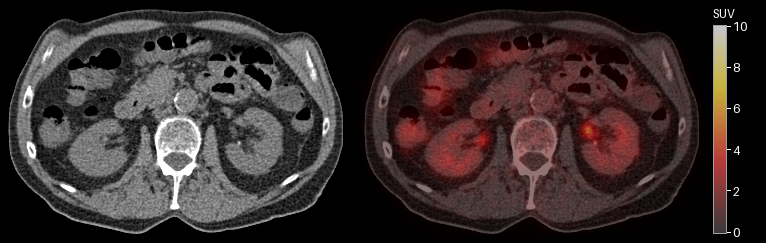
[18F]FDG PET/CT, axial view; left: CT; right: fused PET/CT.
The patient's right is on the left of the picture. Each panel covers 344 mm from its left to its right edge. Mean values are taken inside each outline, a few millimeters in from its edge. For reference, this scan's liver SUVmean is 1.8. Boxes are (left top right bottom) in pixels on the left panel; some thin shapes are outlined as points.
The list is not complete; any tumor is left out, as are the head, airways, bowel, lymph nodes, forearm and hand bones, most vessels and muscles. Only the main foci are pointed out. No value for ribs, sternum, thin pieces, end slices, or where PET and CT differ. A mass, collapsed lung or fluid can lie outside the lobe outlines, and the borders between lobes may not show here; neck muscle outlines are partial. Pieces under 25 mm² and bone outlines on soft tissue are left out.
The slice passes through the abdomen.
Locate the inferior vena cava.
At (149 96 166 107).
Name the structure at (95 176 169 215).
Right deep back muscles, SUVmean about 0.6.
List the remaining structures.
Right kidney: (69 119 126 175); SUVmean about 2.1, above the liver
Aorta: (173 88 197 110); SUVmean about 1.3, below the liver
Right psoas: (138 131 149 162)
Left ribs: (323 119 328 133) and (283 174 297 184)
Left deep back muscles: (181 176 249 218); SUVmean about 0.6
Vertebra: (155 116 200 209); SUVmean about 1.4
Pancreas: (130 68 172 101); SUVmean about 1.1, below the liver
Left psoas: (204 128 217 164); SUVmean about 0.5
Right ribs: (23 85 32 106) and (27 142 34 156) and (60 184 74 190)
Left kidney: (226 108 282 173); SUVmean about 2.0, similar to the liver
Increased uptake in or close to the left kidney lies at (228 126 234 134); peak SUV 5.3 in this picture.